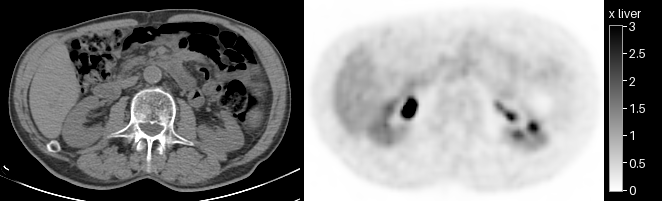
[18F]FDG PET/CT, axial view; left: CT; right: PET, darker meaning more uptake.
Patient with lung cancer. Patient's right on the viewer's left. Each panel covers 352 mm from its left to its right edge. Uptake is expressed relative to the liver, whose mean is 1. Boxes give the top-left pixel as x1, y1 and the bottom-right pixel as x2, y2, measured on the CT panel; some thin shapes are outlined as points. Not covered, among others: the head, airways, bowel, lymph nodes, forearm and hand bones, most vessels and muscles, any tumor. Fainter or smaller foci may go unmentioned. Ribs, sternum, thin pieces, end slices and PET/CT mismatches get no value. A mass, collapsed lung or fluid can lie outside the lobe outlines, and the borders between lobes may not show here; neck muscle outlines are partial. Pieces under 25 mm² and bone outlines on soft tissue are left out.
Abdominal level.
| Structure | Location | Uptake |
|---|---|---|
| left kidney | x1=198 y1=111 x2=240 y2=144 | mean uptake 1.6 times the liver's |
| right kidney | x1=62 y1=96 x2=101 y2=147 | mean uptake 1.4 times the liver's |
| liver | x1=29 y1=43 x2=79 y2=138 | here 1.0 times the whole liver's mean |
| pancreas | x1=124 y1=58 x2=139 y2=69 | - |
| spleen | x1=250 y1=111 x2=260 y2=125 | - |
| aorta | x1=143 y1=65 x2=161 y2=83 | mean uptake 0.8 times the liver's |
| inferior vena cava | x1=121 y1=76 x2=137 y2=87 | - |
| left deep back muscles | x1=154 y1=147 x2=215 y2=180 | mean uptake 0.3 times the liver's |
| right deep back muscles | x1=81 y1=144 x2=143 y2=178 | mean uptake 0.3 times the liver's |
| left psoas | x1=177 y1=102 x2=195 y2=137 | mean uptake 0.2 times the liver's |
| right psoas | x1=108 y1=99 x2=125 y2=131 | mean uptake 0.3 times the liver's |
| vertebrae (parts of two levels) | outline 151,89 161,90 171,97 174,103 172,129 175,134 192,144 174,142 162,147 156,138 151,142 150,157 147,159 148,143 145,137 135,141 125,136 110,136 129,124 133,98 141,91 and x1=138 y1=142 x2=143 y2=148 | mean uptake 0.6 times the liver's |
Increased uptake in or close to the left kidney lies at x1=202 y1=112 x2=210 y2=120, x1=211 y1=132 x2=217 y2=136 and x1=224 y1=122 x2=233 y2=132; highest among them: peak over 3 x liver, where the scale ends. On PET there is increased uptake at x1=97 y1=97 x2=113 y2=118, in or next to the right kidney (peak over 3 x liver, where the scale ends).